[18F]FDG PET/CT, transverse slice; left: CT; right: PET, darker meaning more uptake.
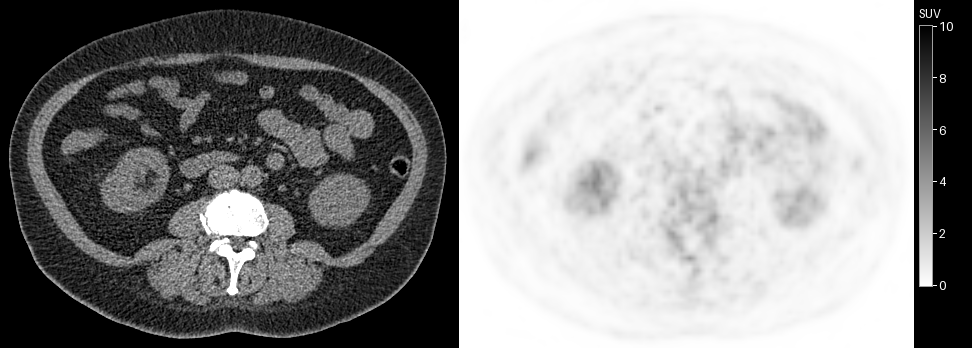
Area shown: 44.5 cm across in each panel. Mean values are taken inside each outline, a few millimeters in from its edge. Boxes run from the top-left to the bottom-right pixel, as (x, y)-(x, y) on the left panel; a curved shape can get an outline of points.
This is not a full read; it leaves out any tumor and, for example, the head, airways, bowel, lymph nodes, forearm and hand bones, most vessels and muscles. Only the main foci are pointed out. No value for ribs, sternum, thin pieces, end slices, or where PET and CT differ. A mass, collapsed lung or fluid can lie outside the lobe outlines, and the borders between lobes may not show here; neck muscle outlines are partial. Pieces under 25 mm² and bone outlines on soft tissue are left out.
Abdomen.
The left kidney is at (309, 173)-(369, 225), SUVmean 2.0. The right kidney is at (102, 147)-(168, 211), SUVmean 2.2. Aorta (241, 166)-(262, 186): SUVmean 1.5. Inferior vena cava (209, 164)-(238, 188): SUVmean 1.6. Left deep back muscles (241, 253)-(315, 303): SUVmean 0.8. The right deep back muscles are at (152, 250)-(226, 302), SUVmean 0.7. Left psoas (269, 206)-(292, 240): SUVmean 0.7. Right psoas, (170, 201)-(202, 237), SUVmean 1.0. Vertebrae (parts of two levels) (208, 196)-(264, 235) and (209, 238)-(230, 251) and (250, 241)-(257, 248) and outline (221, 246) (228, 246) (236, 255) (246, 249) (254, 253) (254, 257) (246, 260) (238, 269) (235, 278) (237, 291) (234, 294) (227, 291) (232, 277) (229, 260) (216, 252): SUVmean 2.0.
On PET there is increased uptake at (133, 171)-(140, 192), in or next to the right kidney (peak SUV 4.8 in this picture).